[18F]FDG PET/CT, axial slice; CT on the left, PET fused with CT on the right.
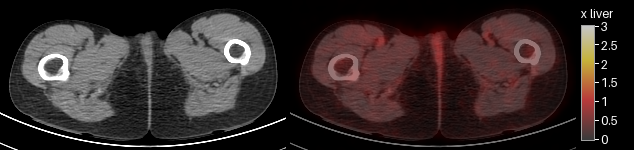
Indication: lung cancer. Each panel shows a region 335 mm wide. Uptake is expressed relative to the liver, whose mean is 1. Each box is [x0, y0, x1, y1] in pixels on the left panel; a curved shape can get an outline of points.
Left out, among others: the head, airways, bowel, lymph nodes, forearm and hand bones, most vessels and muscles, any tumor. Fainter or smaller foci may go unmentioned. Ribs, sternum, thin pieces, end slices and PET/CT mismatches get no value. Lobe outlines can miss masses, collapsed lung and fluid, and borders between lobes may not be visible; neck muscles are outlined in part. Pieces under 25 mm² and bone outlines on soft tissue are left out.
Upper thighs.
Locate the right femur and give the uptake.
At [38, 53, 69, 80]; mean uptake 0.4 times the liver's.
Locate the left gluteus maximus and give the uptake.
At [187, 77, 238, 116]; mean uptake 0.2 times the liver's.
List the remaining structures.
Right gluteus maximus: [48, 89, 111, 120]; mean uptake 0.3 times the liver's
Left femur: [224, 39, 250, 64]; mean uptake 0.4 times the liver's